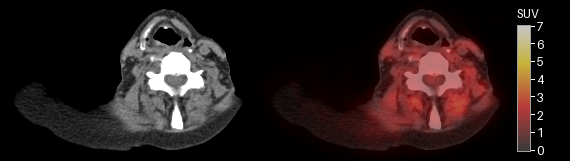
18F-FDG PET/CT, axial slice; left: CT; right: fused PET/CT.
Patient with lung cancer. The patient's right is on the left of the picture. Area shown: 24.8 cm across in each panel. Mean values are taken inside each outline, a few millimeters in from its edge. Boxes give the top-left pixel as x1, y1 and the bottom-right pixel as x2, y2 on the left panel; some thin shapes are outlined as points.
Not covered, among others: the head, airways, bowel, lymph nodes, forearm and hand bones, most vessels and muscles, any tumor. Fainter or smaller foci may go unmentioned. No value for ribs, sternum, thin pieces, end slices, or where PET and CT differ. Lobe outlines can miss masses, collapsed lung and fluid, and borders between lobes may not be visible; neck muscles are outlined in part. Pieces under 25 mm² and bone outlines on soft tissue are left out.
Level of the middle cervical spine.
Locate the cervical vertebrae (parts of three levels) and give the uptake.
At x1=163 y1=53 x2=188 y2=70 and x1=177 y1=63 x2=203 y2=95 and x1=147 y1=66 x2=172 y2=95 and x1=172 y1=106 x2=182 y2=129; SUVmean about 1.5.
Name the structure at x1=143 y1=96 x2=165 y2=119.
Right deep back muscles (part), SUVmean about 2.1.
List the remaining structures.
Left deep back muscles (part): x1=184 y1=93 x2=208 y2=119; SUVmean about 2.5